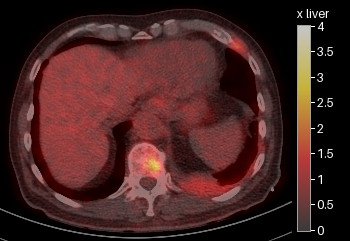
FDG PET/CT, axial view; fused image.
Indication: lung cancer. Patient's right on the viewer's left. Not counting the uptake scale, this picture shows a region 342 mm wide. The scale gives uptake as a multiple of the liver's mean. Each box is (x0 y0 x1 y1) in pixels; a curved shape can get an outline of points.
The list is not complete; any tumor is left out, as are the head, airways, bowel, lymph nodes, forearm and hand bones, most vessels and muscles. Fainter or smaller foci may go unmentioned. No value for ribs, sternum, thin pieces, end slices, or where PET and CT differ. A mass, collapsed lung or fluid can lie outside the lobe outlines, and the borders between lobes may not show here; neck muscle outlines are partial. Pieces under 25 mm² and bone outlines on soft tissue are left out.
Level of the lung bases and upper abdomen.
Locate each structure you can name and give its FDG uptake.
[{"structure": "liver", "location": "(41 46 147 183)", "uptake": "here 0.9 times the whole liver's mean"}, {"structure": "right lower lobe", "location": "outline 44,61 47,62 41,69 36,91 37,151 45,162 47,174 57,183 76,191 96,189 104,184 111,177 116,165 117,142 114,129 125,121 130,124 122,138 122,182 109,195 92,200 66,196 50,186 35,163 32,146 34,82"}, {"structure": "right middle lobe", "location": "outline 89,37 100,39 101,41 115,42 115,44 83,42 82,44 66,47 58,51 67,43"}, {"structure": "left upper lobe", "location": "(226 50 256 102)"}, {"structure": "spleen", "location": "(189 118 239 167)", "uptake": "mean uptake 0.7 times the liver's"}, {"structure": "stomach", "location": "(174 102 203 122)"}, {"structure": "myocardium", "location": "(181 43 217 88)"}, {"structure": "left ventricle", "location": "(195 51 208 68)"}, {"structure": "right ventricle", "location": "(132 39 195 78)", "uptake": "mean uptake 0.6 times the liver's"}, {"structure": "aorta", "location": "(134 112 162 138)", "uptake": "mean uptake 0.8 times the liver's"}, {"structure": "inferior vena cava", "location": "(110 103 132 118)"}, {"structure": "left deep back muscles", "location": "(156 196 202 216)", "uptake": "mean uptake 0.3 times the liver's"}, {"structure": "right deep back muscles", "location": "(95 199 145 217)", "uptake": "mean uptake 0.3 times the liver's"}, {"structure": "sternum", "location": "(133 32 151 39)"}, {"structure": "vertebrae (parts of two levels)", "location": "(125 144 166 201) and (139 192 163 215)", "uptake": "mean uptake 1.0 times the liver's outside the focus"}, {"structure": "right ribs", "location": "(30 61 39 80) and (28 105 33 120) and (24 134 30 150) and (32 165 43 183) and (109 178 129 197) and (56 194 80 207)"}, {"structure": "left ribs", "location": "(249 58 259 74) and (257 94 263 111) and (259 121 265 137) and (252 155 263 175) and (166 174 174 188) and (213 187 238 200)"}]
Focal uptake in the spine, at (147 158 159 170): peak uptake 2.8 times the liver's mean.